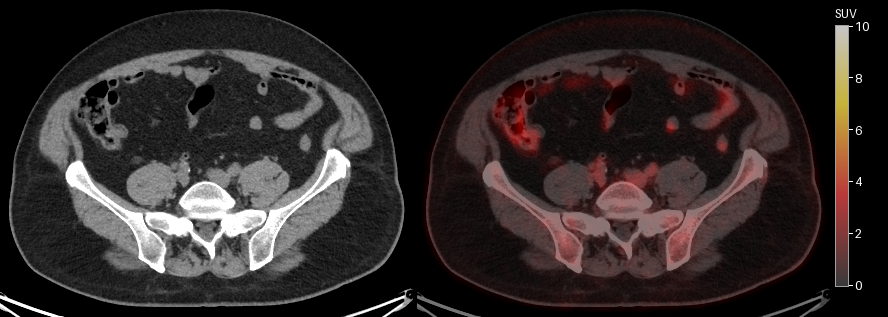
18F-FDG PET/CT, transverse slice; CT on the left, PET fused with CT on the right.
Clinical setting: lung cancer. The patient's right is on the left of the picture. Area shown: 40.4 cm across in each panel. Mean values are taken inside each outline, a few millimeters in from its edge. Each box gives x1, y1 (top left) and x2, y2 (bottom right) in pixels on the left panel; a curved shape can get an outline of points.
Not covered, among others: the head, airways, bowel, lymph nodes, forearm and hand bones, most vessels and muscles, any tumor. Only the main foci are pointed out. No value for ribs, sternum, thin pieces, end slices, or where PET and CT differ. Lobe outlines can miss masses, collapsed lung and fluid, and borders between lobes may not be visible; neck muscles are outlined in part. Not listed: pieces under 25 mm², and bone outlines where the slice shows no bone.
Pelvic level.
Anatomy and uptake:
Left iliac artery: x1=227 y1=164 x2=239 y2=175
Right iliac artery: x1=179 y1=160 x2=188 y2=170
Left iliac vein: x1=207 y1=168 x2=230 y2=186; SUVmean 1.9
Right iliac vein: x1=176 y1=170 x2=188 y2=185
Left deep back muscles: x1=214 y1=243 x2=245 y2=275; SUVmean 0.6
Right deep back muscles: x1=168 y1=241 x2=203 y2=275; SUVmean 0.5
Left gluteus maximus: x1=277 y1=251 x2=303 y2=267
Right gluteus maximus: x1=103 y1=250 x2=138 y2=269; SUVmean 0.6
Left gluteus medius: x1=278 y1=181 x2=345 y2=249; SUVmean 0.5
Right gluteus medius: x1=70 y1=191 x2=135 y2=250; SUVmean 0.6
Left iliopsoas: x1=237 y1=159 x2=322 y2=207; SUVmean 0.5
Right psoas: x1=128 y1=164 x2=173 y2=203; SUVmean 0.5
Right iliacus: x1=102 y1=188 x2=137 y2=210
Left ilium: outline 332,149 349,163 344,178 336,180 291,213 276,233 270,260 251,269 249,243 253,235 264,226 270,211 294,202 316,183 327,153; SUVmean 1.5
Right ilium: outline 76,161 82,164 90,181 101,193 125,210 140,214 147,229 161,240 164,245 163,271 157,271 139,257 136,237 123,220 68,182 67,170; SUVmean 1.4
Sacrum: outline 247,210 264,212 263,222 236,234 223,232 213,242 212,256 190,233 167,233 153,228 145,220 148,213 186,218 190,212 223,211 235,215; SUVmean 1.1
Vertebra: x1=180 y1=181 x2=233 y2=208; SUVmean 1.3